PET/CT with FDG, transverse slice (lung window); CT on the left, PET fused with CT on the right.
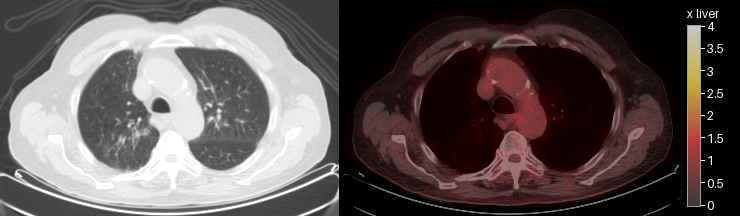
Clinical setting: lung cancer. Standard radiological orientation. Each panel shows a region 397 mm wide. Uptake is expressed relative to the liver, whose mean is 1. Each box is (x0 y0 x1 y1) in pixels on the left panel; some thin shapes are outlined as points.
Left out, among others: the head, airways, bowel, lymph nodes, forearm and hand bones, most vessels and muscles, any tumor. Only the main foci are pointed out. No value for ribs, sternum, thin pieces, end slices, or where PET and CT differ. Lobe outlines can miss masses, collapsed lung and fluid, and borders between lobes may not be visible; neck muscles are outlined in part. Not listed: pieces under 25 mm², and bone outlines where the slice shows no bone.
The slice passes through the chest.
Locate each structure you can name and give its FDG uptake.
Outlined structures:
Left lower lobe: (188 139 257 170); mean uptake 0.2 times the liver's
Right lower lobe: (133 145 155 170)
Left upper lobe: (175 48 269 142); mean uptake 0.2 times the liver's
Right upper lobe: (78 49 158 170); mean uptake 0.2 times the liver's
Aorta: (145 59 203 138); mean uptake 0.8 times the liver's
Left deep back muscles: (177 173 202 187); mean uptake 0.5 times the liver's
Right deep back muscles: (144 173 169 189); mean uptake 0.4 times the liver's
Left scapula: outline 293,128 298,128 299,131 295,137 287,141 283,152 269,166 254,175 247,184 240,183 267,165 281,152 284,147 285,135
Right scapula: outline 50,135 61,136 64,154 74,166 99,182 112,181 113,185 97,187 89,176 73,167 65,159 61,145 51,141
Sternum: (151 35 191 47)
Vertebrae (parts of two levels): (157 132 182 152) and outline 180,146 183,160 199,172 197,176 183,169 164,169 149,179 144,178 160,160 160,153 171,152 and (168 171 176 188)
Right ribs: (103 44 122 60) and (71 89 78 113) and (79 144 92 163) and outline 154,151 157,153 157,160 142,177 129,180 115,179 118,176 131,174 143,168 152,159
Left ribs: (268 110 276 131) and (184 149 198 167) and (233 151 260 174)